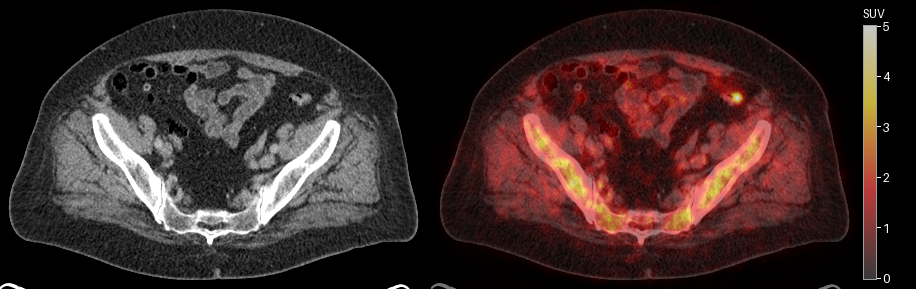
PET/CT with FDG, axial view; CT on the left, PET fused with CT on the right.
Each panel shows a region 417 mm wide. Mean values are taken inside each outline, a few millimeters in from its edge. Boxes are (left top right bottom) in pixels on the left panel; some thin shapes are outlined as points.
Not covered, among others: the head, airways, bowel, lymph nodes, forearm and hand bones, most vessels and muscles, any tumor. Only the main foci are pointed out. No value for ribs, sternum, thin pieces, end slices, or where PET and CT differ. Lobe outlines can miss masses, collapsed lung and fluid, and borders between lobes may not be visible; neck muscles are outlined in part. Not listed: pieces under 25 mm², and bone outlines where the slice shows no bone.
Pelvic level.
The left iliac artery is at (269 144 278 153). Right iliac artery: (154 138 162 148). Left iliac vein: (260 154 274 168). The right iliac vein is at (160 143 171 156). The right deep back muscles are at (189 235 199 240). Left gluteus maximus, (266 204 364 237), SUVmean 0.8. Right gluteus maximus (60 195 168 240): SUVmean 0.8. The left gluteus medius is at (311 132 376 200), SUVmean 1.1. Right gluteus medius, (54 127 133 199), SUVmean 1.2. Left gluteus minimus outline 348,124 359,129 355,142 335,165 312,179 312,172 331,156 340,132: SUVmean 1.1. Right gluteus minimus outline 77,117 88,121 94,139 121,173 114,173 95,159 75,129: SUVmean 1.0. Left iliopsoas, (277 107 338 159), SUVmean 1.2. The right iliopsoas is at (94 103 153 153), SUVmean 1.2. Left ilium outline 330,120 340,125 331,155 306,177 294,196 264,224 261,213 264,188 271,186 284,166 318,138: SUVmean 2.5. The right ilium is at outline 94,114 103,114 108,119 117,136 145,160 152,175 159,180 160,204 156,218 138,198 123,169 101,150 92,124, SUVmean 2.7. Sacrum, (158 186 262 244), SUVmean 2.5.
There is also increased uptake at (303 95 308 100) (peak above SUV 5, the top of the scale), outside the named organs.